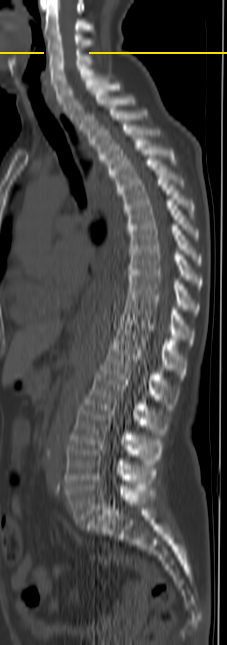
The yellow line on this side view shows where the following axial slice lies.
The line crosses the C4 vertebral body.
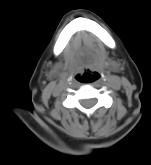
Axial CT, soft-tissue window.
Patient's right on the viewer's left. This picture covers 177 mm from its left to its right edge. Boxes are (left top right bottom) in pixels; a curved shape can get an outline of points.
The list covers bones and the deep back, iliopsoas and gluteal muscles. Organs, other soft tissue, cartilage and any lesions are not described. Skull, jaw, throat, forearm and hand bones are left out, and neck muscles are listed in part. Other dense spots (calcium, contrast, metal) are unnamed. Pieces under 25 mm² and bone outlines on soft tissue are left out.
Part of C3 at (82 86 90 90). C4 vertebra at (63 87 111 115).